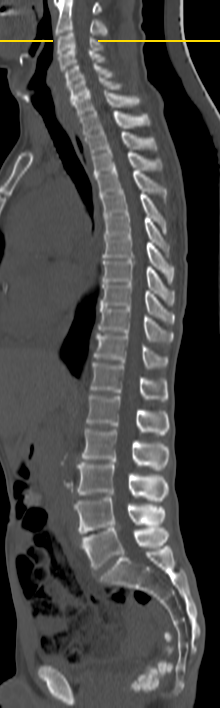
Sagittal CT along the spine; the yellow line, broken over the vertebra, marks the level of the next picture.
The line runs through the body of C3.
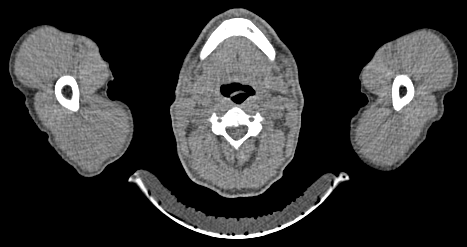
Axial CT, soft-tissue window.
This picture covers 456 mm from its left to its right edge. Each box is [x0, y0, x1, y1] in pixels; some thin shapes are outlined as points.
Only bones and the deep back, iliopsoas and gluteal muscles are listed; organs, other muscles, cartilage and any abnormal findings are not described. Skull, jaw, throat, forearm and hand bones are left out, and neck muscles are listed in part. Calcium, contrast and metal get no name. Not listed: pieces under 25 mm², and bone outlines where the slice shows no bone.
On this slice:
C3 vertebra: [210, 107, 263, 148]
Left humerus: [392, 75, 412, 110]
Right humerus: [55, 75, 79, 111]